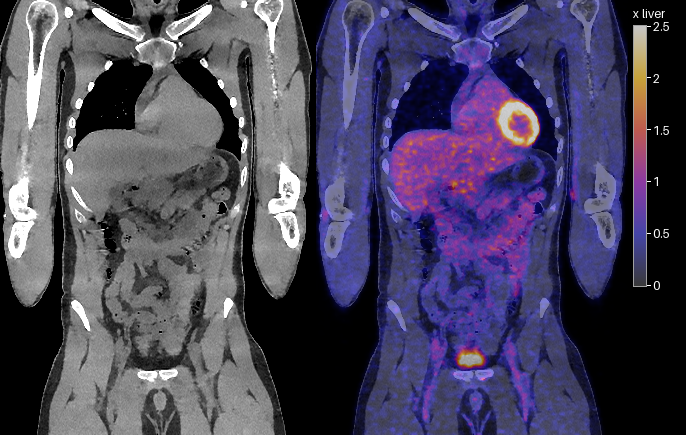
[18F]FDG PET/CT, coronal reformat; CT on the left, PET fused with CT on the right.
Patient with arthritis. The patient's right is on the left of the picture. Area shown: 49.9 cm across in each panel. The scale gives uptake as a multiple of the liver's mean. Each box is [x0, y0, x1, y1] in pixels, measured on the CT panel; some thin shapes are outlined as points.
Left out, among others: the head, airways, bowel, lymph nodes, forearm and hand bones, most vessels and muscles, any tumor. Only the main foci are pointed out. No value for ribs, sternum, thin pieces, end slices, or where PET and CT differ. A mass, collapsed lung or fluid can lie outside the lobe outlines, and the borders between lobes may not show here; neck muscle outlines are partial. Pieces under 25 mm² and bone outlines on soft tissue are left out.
The plane lies in the front part of the trunk.
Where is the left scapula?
At [241, 0, 246, 5].
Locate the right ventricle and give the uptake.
At [146, 76, 196, 144]; mean uptake 0.9 times the liver's.
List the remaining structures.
Right external iliac or femoral vein: [119, 350, 126, 370]
Right upper lobe: [93, 59, 150, 88]; mean uptake 0.2 times the liver's
Gallbladder: [107, 182, 122, 204]; mean uptake 0.8 times the liver's
Right gluteus minimus: [76, 316, 83, 344]
Right iliopsoas: [90, 320, 114, 390]; mean uptake 0.3 times the liver's
Left ilium: [224, 296, 233, 316]; mean uptake 0.4 times the liver's
Right pubic bone near the pubic tubercle: [136, 370, 156, 380]; mean uptake 0.5 times the liver's
Right humerus: outline 32,0 51,0 53,1 56,7 56,10 57,11 57,19 56,20 56,24 51,30 50,32 50,35 48,36 48,39 46,42 45,49 43,50 43,58 42,59 42,69 41,70 41,76 40,77 40,84 39,85 39,90 38,91 38,98 37,99 37,104 36,105 36,114 34,115 34,123 33,124 33,126 31,127 31,134 29,135 28,146 27,147 27,151 26,152 27,154 26,155 26,160 27,161 27,188 28,189 28,198 27,199 27,204 30,207 31,207 32,209 34,209 36,210 36,214 37,215 36,216 36,218 34,219 16,219 15,218 15,216 13,215 11,211 10,206 9,205 9,190 10,189 10,186 13,183 13,182 14,182 16,180 16,177 18,176 19,174 19,172 21,171 21,167 23,166 23,160 24,159 24,157 26,155 25,154 27,151 26,150 27,149 27,146 28,145 27,144 27,142 28,140 27,139 27,111 26,110 26,84 27,83 27,70 28,69 28,59 29,58 29,47 30,46 30,37 29,36 29,29 28,28 28,25 27,24 27,22 26,21 26,12 28,9 28,6 30,4 30,2 31,2; mean uptake 0.2 times the liver's
Myocardium: outline 195,97 201,97 209,101 217,110 222,122 222,129 218,139 208,146 195,143 183,125 185,105; over 2.5 x liver, where the scale ends
Left pubic bone near the pubic tubercle: [159, 369, 177, 380]; mean uptake 0.5 times the liver's
Right lower lobe: [73, 132, 84, 148]
Left upper lobe: outline 185,59 198,59 216,77 218,84 228,96 233,114 237,117 237,135 242,141 240,149 235,146 227,148 217,144 224,131 224,120 217,107 191,84 175,66 175,62 181,62; mean uptake 0.2 times the liver's
Left iliopsoas: [202, 310, 223, 373]; mean uptake 0.3 times the liver's
Stomach: [183, 151, 228, 185]; mean uptake 0.2 times the liver's
Sternum: [136, 39, 174, 61]
Right clavicle: outline 91,6 99,6 106,10 108,14 118,17 122,21 137,25 137,28 144,32 142,39 136,40 134,36 112,28 93,13; mean uptake 0.3 times the liver's
Right ilium: outline 72,299 76,299 82,307 90,331 85,328 81,317 71,305 70,301; mean uptake 0.4 times the liver's
Pancreas: outline 163,181 167,182 163,190 170,184 174,185 170,190 157,196 155,199 135,200 135,197 150,195
Right scapula: [65, 6, 72, 15]
Left lower lobe: [229, 147, 239, 155]
Left external iliac or femoral artery: [192, 342, 199, 360]
Left humerus: outline 257,0 282,0 282,10 277,19 274,41 277,91 279,92 277,106 274,103 272,90 269,31 266,22 255,13 255,1 and [269, 152, 298, 213]; mean uptake 0.2 times the liver's
Right middle lobe: [75, 86, 139, 133]; mean uptake 0.2 times the liver's
Left external iliac or femoral vein: [190, 352, 201, 375]
Right atrium: [136, 112, 145, 121]
Left ventricle: [192, 105, 217, 141]; mean uptake 1.5 times the liver's
Left ribs: [200, 59, 206, 66] and [218, 79, 222, 88] and [230, 97, 235, 106] and [238, 117, 243, 126] and [241, 139, 246, 151] and [241, 166, 246, 185] and [235, 205, 238, 210]
Right external iliac or femoral artery: [115, 339, 121, 355]
Right ribs: [105, 60, 111, 69] and [88, 82, 93, 89] and [76, 99, 81, 108] and [69, 117, 74, 128] and [68, 136, 72, 146] and [66, 159, 71, 173] and [71, 187, 85, 208] and [75, 210, 83, 220]
Left clavicle: outline 207,2 212,4 209,13 203,16 192,28 182,31 176,39 172,39 168,35 166,27 172,21 192,14; mean uptake 0.3 times the liver's
Liver: [73, 129, 206, 219]; mean uptake on this slice 1.0 times the whole liver's mean
There is increased uptake at [142, 354, 165, 365] (peak over 2.5 x liver, where the scale ends).